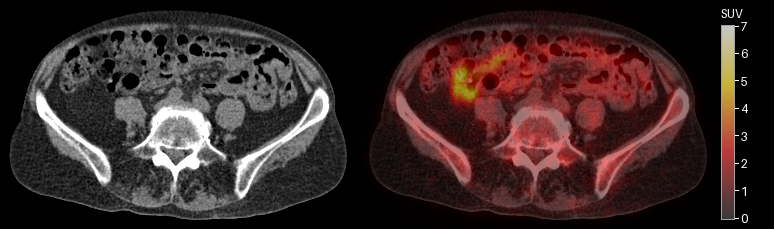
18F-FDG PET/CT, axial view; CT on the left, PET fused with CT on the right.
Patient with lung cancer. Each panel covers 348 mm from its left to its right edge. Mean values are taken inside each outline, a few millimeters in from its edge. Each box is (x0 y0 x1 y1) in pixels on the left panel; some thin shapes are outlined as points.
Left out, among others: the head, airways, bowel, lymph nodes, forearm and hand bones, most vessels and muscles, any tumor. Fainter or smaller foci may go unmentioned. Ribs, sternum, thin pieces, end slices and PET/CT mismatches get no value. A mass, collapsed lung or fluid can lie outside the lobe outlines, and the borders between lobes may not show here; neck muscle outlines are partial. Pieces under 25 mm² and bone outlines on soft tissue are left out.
Level of the iliac crests.
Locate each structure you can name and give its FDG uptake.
[{"structure": "left common iliac artery", "location": "(193 95 210 111)"}, {"structure": "right common iliac artery", "location": "(168 88 181 99)"}, {"structure": "left common iliac vein", "location": "(171 100 189 105)"}, {"structure": "right common iliac vein", "location": "(154 98 170 108)"}, {"structure": "left paraspinal muscles", "location": "(180 177 227 210)", "uptake": "mean SUV 0.7"}, {"structure": "right paraspinal muscles", "location": "(114 166 169 205)", "uptake": "mean SUV 0.6"}, {"structure": "left gluteus medius", "location": "outline 311,125 318,125 318,133 303,153 263,176 257,176 277,149", "uptake": "mean SUV 0.8"}, {"structure": "right gluteus medius", "location": "outline 45,125 50,126 73,146 87,161 87,167 60,153 45,136", "uptake": "mean SUV 0.8"}, {"structure": "left psoas muscle", "location": "(216 98 243 130)", "uptake": "mean SUV 1.8"}, {"structure": "right psoas muscle", "location": "(114 97 144 127)", "uptake": "mean SUV 1.4"}, {"structure": "left iliac bone", "location": "outline 320,85 328,96 328,109 323,118 275,150 257,170 247,193 238,198 235,193 238,160 290,133 303,119 314,91", "uptake": "mean SUV 1.6"}, {"structure": "right iliac bone", "location": "outline 37,91 41,91 51,112 66,127 105,154 110,166 107,184 99,181 88,160 39,115", "uptake": "mean SUV 1.7"}, {"structure": "vertebra", "location": "(134 108 225 182)", "uptake": "mean SUV 1.7"}]
There is increased uptake at (94 68 115 99) (SUV up to 6.0 here).